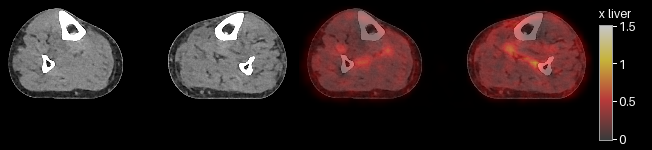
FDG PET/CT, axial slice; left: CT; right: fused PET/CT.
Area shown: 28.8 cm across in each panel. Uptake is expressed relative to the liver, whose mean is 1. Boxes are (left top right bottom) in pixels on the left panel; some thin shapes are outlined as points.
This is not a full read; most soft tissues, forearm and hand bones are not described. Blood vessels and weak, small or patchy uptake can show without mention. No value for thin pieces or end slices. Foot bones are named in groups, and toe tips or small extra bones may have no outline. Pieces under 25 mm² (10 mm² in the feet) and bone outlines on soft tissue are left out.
The slice passes through the lower legs.
Left fibula at (239 56 254 75). Right fibula at (41 54 54 72). Left tibia, (215 13 244 41), mean uptake 0.2 times the liver's. Right tibia, (58 10 85 41), mean uptake 0.2 times the liver's.